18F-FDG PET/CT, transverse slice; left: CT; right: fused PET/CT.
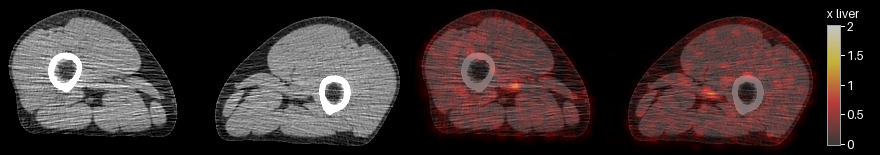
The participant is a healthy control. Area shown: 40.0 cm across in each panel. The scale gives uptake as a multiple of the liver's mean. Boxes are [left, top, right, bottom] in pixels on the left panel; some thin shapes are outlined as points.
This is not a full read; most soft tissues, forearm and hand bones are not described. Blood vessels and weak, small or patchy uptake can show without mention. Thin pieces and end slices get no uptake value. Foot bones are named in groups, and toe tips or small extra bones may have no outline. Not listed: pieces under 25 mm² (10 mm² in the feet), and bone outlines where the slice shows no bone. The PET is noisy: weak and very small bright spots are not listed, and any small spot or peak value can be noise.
Thighs.
Structures:
Left femur: [319, 75, 350, 114]; mean uptake 0.1 times the liver's
Right femur: [48, 52, 81, 92]; mean uptake 0.1 times the liver's